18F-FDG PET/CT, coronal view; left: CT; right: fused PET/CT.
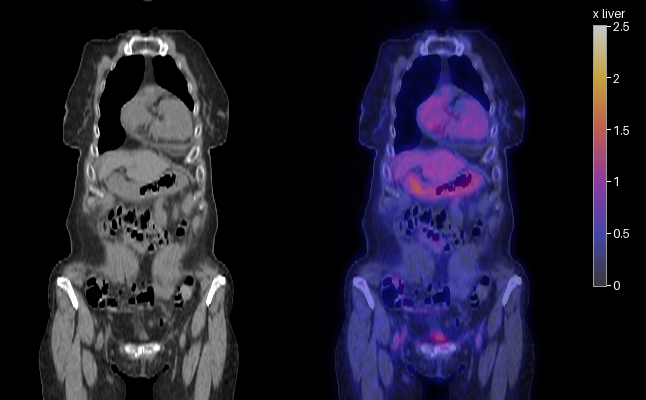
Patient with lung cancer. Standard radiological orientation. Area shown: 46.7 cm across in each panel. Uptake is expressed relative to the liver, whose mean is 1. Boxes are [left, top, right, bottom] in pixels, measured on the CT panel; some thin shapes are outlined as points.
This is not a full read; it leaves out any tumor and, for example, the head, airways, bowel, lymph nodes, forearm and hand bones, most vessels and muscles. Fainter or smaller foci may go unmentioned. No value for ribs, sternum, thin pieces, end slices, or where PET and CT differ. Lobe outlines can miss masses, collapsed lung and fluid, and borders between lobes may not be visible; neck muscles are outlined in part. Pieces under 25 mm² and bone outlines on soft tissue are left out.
The plane lies in the front part of the trunk.
[{"structure": "urinary bladder", "location": "[141, 334, 144, 340]"}, {"structure": "liver", "location": "[98, 150, 168, 180]", "uptake": "here 0.9 times the whole liver's mean"}, {"structure": "right lower lobe", "location": "[105, 131, 114, 136]"}, {"structure": "right middle lobe", "location": "[98, 97, 129, 152]", "uptake": "mean uptake 0.2 times the liver's"}, {"structure": "left upper lobe", "location": "[154, 56, 193, 108]", "uptake": "mean uptake 0.2 times the liver's"}, {"structure": "right upper lobe", "location": "[102, 56, 143, 99]", "uptake": "mean uptake 0.2 times the liver's"}, {"structure": "stomach", "location": "[111, 169, 186, 199]", "uptake": "mean uptake 1.0 times the liver's"}, {"structure": "right atrium", "location": "[124, 97, 147, 127]", "uptake": "mean uptake 0.9 times the liver's"}, {"structure": "right ventricle", "location": "[148, 100, 191, 140]", "uptake": "mean uptake 0.8 times the liver's"}, {"structure": "left external iliac or femoral artery", "location": "[180, 334, 184, 346]"}, {"structure": "right external iliac or femoral artery", "location": "[97, 331, 102, 349]"}, {"structure": "left gluteus minimus", "location": "[212, 294, 219, 302]"}, {"structure": "right gluteus minimus", "location": "[63, 291, 71, 318]"}, {"structure": "left iliopsoas", "location": "[192, 297, 203, 336]", "uptake": "mean uptake 0.3 times the liver's"}, {"structure": "right iliopsoas", "location": "[78, 300, 93, 343]", "uptake": "mean uptake 0.5 times the liver's"}, {"structure": "left ilium", "location": "outline 214,278 224,278 224,283 220,283 219,286 216,287 216,290 207,305 206,300 209,296 211,284"}, {"structure": "left pubic bone near the pubic tubercle", "location": "[143, 344, 159, 355]"}, {"structure": "right ilium", "location": "outline 58,278 68,278 71,290 77,300 77,308 72,305 72,300 67,291 63,290 63,287 59,286 57,283", "uptake": "mean uptake 0.6 times the liver's"}, {"structure": "right pubic bone near the pubic tubercle", "location": "[125, 344, 141, 355]"}, {"structure": "sternum", "location": "[130, 37, 162, 55]"}, {"structure": "right ribs", "location": "[94, 128, 99, 136] and [91, 147, 98, 155] and [87, 166, 93, 177]"}, {"structure": "left ribs", "location": "[188, 84, 191, 90] and [193, 106, 197, 115] and [195, 128, 200, 136] and [187, 147, 198, 161] and [196, 169, 203, 177]"}]